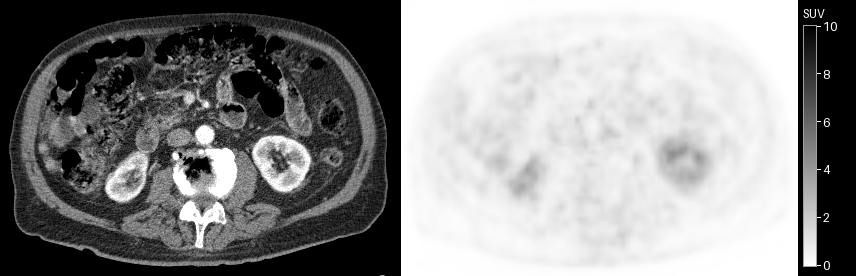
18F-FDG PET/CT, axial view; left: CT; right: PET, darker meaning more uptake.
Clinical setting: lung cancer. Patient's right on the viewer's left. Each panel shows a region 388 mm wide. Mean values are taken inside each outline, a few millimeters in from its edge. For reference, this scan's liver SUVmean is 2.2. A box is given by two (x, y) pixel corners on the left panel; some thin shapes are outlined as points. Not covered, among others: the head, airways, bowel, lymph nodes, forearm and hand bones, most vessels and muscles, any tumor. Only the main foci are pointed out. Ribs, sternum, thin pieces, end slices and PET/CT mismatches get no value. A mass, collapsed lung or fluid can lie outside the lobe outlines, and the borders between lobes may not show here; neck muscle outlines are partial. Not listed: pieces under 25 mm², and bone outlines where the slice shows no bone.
The slice passes through the abdomen.
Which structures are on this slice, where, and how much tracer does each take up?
On this slice:
Left kidney: (253, 135)-(310, 191); SUVmean 2.8, above the liver
Right kidney: (105, 151)-(147, 200); SUVmean 2.5, similar to the liver
Liver: (51, 120)-(69, 145) and (70, 117)-(76, 127)
Pancreas: (159, 106)-(186, 127); SUVmean 1.0, below the liver
Aorta: (196, 125)-(213, 144); SUVmean 1.8, below the liver
Inferior vena cava: (167, 128)-(190, 145); SUVmean 1.3, below the liver
Left deep back muscles: (207, 215)-(269, 248); SUVmean 0.9
Right deep back muscles: (127, 217)-(192, 247); SUVmean 0.8
Left psoas: (233, 154)-(255, 204); SUVmean 0.8
Right psoas: (148, 169)-(172, 204); SUVmean 0.7
Vertebrae (parts of two levels): (205, 148)-(236, 196) and (174, 168)-(190, 193) and (213, 203)-(226, 222) and (187, 206)-(216, 247); SUVmean 1.0
Increased uptake in or close to the left kidney lies at (268, 151)-(280, 157); peak SUV 4.4 in this picture.